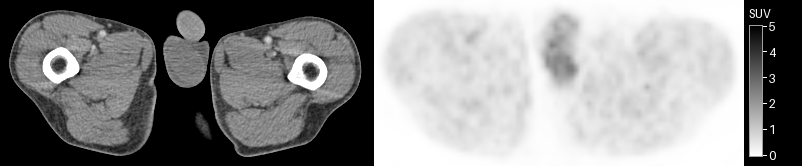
18F-FDG PET/CT, transverse slice; CT on the left, PET in inverted gray scale on the right.
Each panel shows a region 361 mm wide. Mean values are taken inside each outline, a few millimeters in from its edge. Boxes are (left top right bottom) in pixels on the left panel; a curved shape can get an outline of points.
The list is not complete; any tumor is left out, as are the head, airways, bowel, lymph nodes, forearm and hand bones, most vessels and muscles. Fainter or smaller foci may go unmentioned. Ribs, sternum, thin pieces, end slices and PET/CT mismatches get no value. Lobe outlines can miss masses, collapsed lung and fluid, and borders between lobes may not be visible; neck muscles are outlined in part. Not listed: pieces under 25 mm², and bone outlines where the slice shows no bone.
Level of the upper thighs, below the pelvic bones.
Left gluteus maximus, (236 97 304 141), SUVmean about 0.6. Right gluteus maximus (62 94 121 141): SUVmean about 0.6. Left femur, (288 53 326 89), SUVmean about 0.6. Right femur, (43 47 79 83), SUVmean about 0.5.